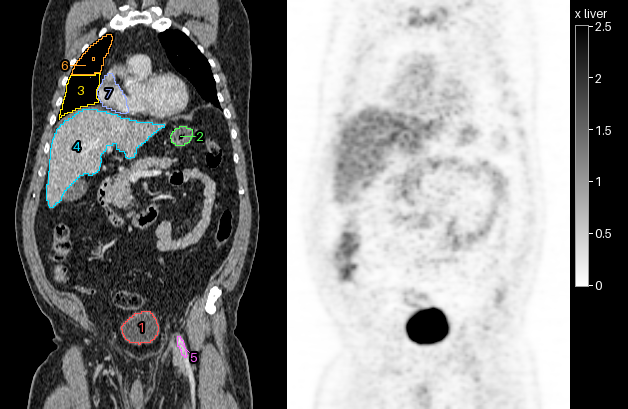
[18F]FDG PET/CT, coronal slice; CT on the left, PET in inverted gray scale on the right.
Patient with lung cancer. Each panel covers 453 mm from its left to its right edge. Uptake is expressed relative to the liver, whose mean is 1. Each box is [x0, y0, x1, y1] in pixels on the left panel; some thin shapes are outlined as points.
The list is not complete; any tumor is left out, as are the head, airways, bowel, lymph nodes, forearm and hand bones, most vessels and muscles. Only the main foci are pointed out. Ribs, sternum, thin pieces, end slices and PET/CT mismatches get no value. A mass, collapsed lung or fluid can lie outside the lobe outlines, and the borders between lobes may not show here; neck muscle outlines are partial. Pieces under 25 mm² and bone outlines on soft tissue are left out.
The plane lies in the middle of the trunk.
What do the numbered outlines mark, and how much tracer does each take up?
1: urinary bladder, peak above 2.5 times the liver's mean, the top of the scale
2: stomach, mean uptake 0.7 times the liver's
3: right middle lobe, mean uptake 0.2 times the liver's
4: liver, mean uptake on this slice 1.0 times the whole liver's mean
5: left external iliac or femoral artery
6: right upper lobe, mean uptake 0.1 times the liver's
7: right atrium, mean uptake 0.5 times the liver's
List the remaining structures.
Gallbladder: [62, 178, 87, 202]; mean uptake 0.6 times the liver's
Left upper lobe: [159, 32, 219, 108]; mean uptake 0.2 times the liver's
Pancreas: outline 145,156 175,158 176,160 172,160 166,168 149,166 146,170 130,173 129,187 131,189 130,194 133,197 132,205 118,207 112,202 110,196 116,176 128,169 132,161; mean uptake 0.7 times the liver's
Myocardium: [137, 71, 188, 117]; mean uptake 0.4 times the liver's
Left ventricle: [149, 79, 181, 112] and [139, 88, 143, 93]; mean uptake 0.5 times the liver's
Right ventricle: [126, 96, 145, 115]; mean uptake 0.5 times the liver's
Aorta: [118, 71, 136, 91]
Left femoral vein: [172, 343, 181, 359]
Portal and splenic vein: [130, 169, 160, 179] and [107, 146, 111, 151]
Main pulmonary artery: [127, 54, 150, 80]; mean uptake 0.6 times the liver's
Left iliopsoas: [186, 289, 205, 348]; mean uptake 0.3 times the liver's
Left ilium: [206, 287, 220, 312]; mean uptake 0.7 times the liver's
Left clavicle: [152, 8, 160, 16]
Right clavicle: [120, 6, 126, 10]
Sternum: [123, 9, 155, 27]
Right ribs: [100, 28, 106, 37] and [82, 45, 87, 52] and [70, 60, 75, 67] and [62, 77, 67, 85] and [56, 98, 61, 106] and [50, 116, 55, 125] and [45, 143, 48, 153]
Left ribs: [163, 19, 169, 27] and [182, 28, 187, 35] and [198, 47, 202, 52] and [208, 60, 214, 67] and [213, 75, 218, 82] and [217, 94, 222, 102] and [224, 109, 230, 117] and [231, 129, 235, 138] and [234, 154, 237, 162] and [240, 189, 242, 192]